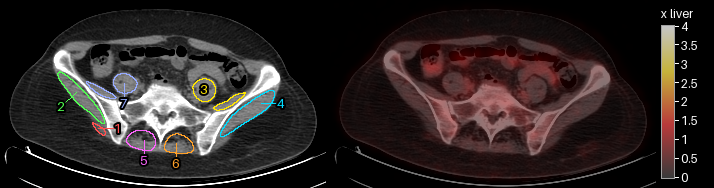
PET/CT with FDG, axial slice; left: CT; right: fused PET/CT.
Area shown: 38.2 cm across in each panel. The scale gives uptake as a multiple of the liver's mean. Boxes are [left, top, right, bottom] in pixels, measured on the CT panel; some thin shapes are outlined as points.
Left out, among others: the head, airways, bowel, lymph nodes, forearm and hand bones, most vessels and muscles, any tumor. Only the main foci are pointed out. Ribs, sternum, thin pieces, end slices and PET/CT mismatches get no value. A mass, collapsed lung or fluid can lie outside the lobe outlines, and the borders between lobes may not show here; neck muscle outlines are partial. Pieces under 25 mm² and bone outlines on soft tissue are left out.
Pelvic level.
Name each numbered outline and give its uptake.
1: right gluteus maximus
2: right gluteus medius, mean uptake 0.3 times the liver's
3: left psoas and iliacus, mean uptake 0.3 times the liver's
4: left gluteus medius, mean uptake 0.2 times the liver's
5: right deep back muscles, mean uptake 0.3 times the liver's
6: left deep back muscles, mean uptake 0.3 times the liver's
7: right psoas and iliacus, mean uptake 0.3 times the liver's
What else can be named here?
Right iliac artery: [135, 78, 138, 82]
Left iliac vein: [190, 93, 197, 102]
Right iliac vein: [135, 83, 140, 91]
Left gluteus maximus: [218, 138, 228, 145]
Left ilium: outline 266,65 276,71 278,82 247,99 231,112 219,128 209,151 201,154 197,133 204,128 211,115 232,108 252,91 258,85 262,69; mean uptake 0.5 times the liver's
Right ilium: outline 61,50 68,53 73,70 93,92 118,102 119,115 126,124 119,143 112,139 96,100 76,79 56,67 54,57; mean uptake 0.5 times the liver's
Sacrum: [119, 86, 209, 141]; mean uptake 0.6 times the liver's